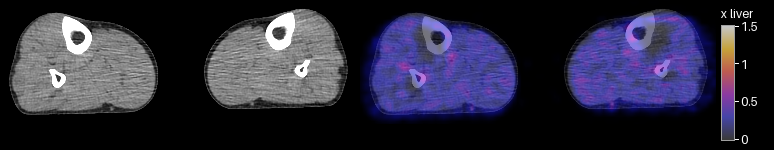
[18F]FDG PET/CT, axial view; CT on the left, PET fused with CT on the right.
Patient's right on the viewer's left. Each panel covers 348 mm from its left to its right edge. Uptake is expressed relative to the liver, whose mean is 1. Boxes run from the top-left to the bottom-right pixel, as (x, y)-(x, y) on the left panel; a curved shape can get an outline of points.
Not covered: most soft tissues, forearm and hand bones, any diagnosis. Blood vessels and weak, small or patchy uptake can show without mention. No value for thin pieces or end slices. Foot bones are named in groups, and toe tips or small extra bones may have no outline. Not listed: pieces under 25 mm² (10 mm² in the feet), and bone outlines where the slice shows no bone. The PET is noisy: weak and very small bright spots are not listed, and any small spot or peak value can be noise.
The slice passes through the lower legs.
Left fibula: (295, 60)-(309, 77). Right fibula at (50, 69)-(65, 87). Left tibia (265, 12)-(295, 50): mean uptake 0.2 times the liver's. Right tibia (62, 16)-(91, 54): mean uptake 0.2 times the liver's.